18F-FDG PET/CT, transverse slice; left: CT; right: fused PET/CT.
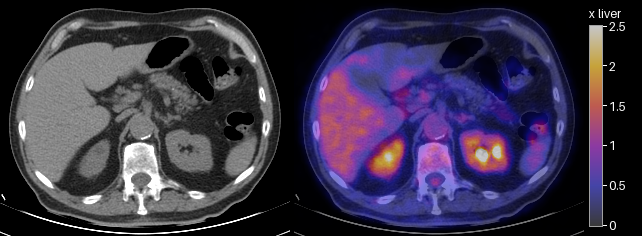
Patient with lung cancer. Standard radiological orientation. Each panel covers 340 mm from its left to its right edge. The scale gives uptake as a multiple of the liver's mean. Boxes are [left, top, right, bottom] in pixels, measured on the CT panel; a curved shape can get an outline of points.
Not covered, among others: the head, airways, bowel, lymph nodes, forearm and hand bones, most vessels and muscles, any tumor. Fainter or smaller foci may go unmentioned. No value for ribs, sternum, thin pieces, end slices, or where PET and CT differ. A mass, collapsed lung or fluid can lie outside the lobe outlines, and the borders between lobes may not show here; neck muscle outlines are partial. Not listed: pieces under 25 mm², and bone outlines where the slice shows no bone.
Abdomen.
Structures:
- Left adrenal: [161, 114, 180, 123]
- Left kidney: [166, 130, 212, 170]; about 1.7 x liver
- Right kidney: [79, 140, 109, 177]; about 1.9 x liver
- Liver: [25, 42, 153, 180]; mean uptake on this slice 0.9 times the whole liver's mean
- Pancreas: [149, 73, 197, 114]; about 0.4 x liver
- Spleen: [225, 137, 256, 175]; about 0.7 x liver
- Stomach with its contents: [138, 35, 193, 73]; about 0.1 x liver
- Aorta: [130, 116, 153, 138]; about 0.8 x liver
- IVC: [117, 108, 132, 119]
- Portal or splenic vein: [121, 92, 139, 102] and [163, 96, 170, 106]
- Left paraspinal muscles: [148, 191, 195, 212]; about 0.3 x liver
- Right paraspinal muscles: [94, 193, 136, 213]; about 0.4 x liver
- Vertebrae (parts of two levels): [123, 143, 176, 200] and [128, 189, 153, 214]; about 1.0 x liver
- Right ribs: [26, 76, 32, 90] and [19, 121, 24, 138] and [35, 171, 52, 187] and [83, 196, 100, 203]
- Left ribs: [259, 87, 265, 101] and [263, 121, 268, 135] and [235, 166, 253, 183] and [189, 192, 204, 198]
On PET there is increased uptake at [181, 148, 194, 163] and [198, 144, 207, 158], in or next to the left kidney (highest among them: peak above the display maximum of 2.5 x liver). On PET there is increased uptake at [89, 151, 99, 164], in or next to the right kidney (peak above the display maximum of 2.5 x liver).